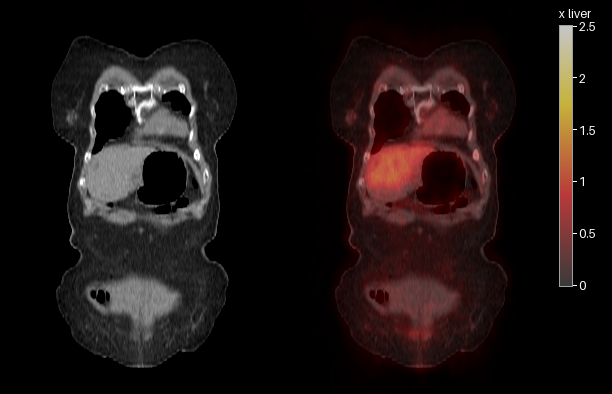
PET/CT with FDG, coronal view; left: CT; right: fused PET/CT.
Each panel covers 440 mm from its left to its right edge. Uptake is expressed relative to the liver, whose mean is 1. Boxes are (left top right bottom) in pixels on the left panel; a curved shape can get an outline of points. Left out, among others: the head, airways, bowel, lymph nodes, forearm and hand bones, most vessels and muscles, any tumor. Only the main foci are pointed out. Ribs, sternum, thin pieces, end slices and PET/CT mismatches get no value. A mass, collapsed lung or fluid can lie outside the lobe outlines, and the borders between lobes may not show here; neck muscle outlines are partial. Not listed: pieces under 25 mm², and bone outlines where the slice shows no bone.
The plane lies in the front part of the trunk.
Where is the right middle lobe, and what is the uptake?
At (94 106 129 152); mean uptake 0.2 times the liver's.
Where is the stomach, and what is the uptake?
At (130 150 187 202); mean uptake 0.2 times the liver's.
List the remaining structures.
Right ribs: (91 109 94 115) and (91 128 94 137) and (85 153 88 158)
Sternum: (132 84 152 121)
Right upper lobe: (96 94 122 108)
Myocardium: (177 122 187 133)
Liver: (87 147 152 202); mean uptake on this slice 0.9 times the whole liver's mean
Left upper lobe: (169 94 189 112)
Left ribs: (182 84 186 93) and (189 106 196 118) and (189 131 195 140) and (194 150 198 158) and (204 172 207 180)
Right ventricle: (148 109 178 133)